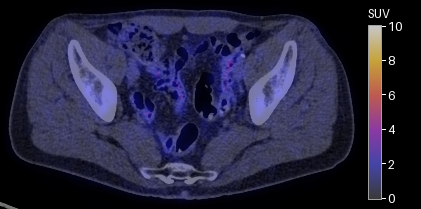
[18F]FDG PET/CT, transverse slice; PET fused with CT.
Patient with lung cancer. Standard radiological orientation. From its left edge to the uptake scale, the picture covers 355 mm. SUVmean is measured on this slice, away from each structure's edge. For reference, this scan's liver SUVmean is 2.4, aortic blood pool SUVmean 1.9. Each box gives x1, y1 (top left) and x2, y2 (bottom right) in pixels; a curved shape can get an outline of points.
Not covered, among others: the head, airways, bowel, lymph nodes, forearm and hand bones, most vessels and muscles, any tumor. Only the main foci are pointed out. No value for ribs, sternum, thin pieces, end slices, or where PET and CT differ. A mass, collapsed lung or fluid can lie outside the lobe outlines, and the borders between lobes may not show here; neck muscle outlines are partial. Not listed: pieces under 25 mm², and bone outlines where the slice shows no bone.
Pelvic level.
The left external iliac artery is at x1=237 y1=54 x2=244 y2=61. The right external iliac artery is at x1=128 y1=57 x2=135 y2=66. Left external iliac vein at x1=233 y1=61 x2=241 y2=80. The right external iliac vein is at x1=127 y1=67 x2=138 y2=81. Left gluteus maximus outline 325,119 329,119 329,140 321,149 277,161 239,180 222,180 222,174 257,145 298,133: SUVmean 0.6. The right gluteus maximus is at outline 33,111 119,148 138,170 141,180 128,180 95,161 40,146 34,138, SUVmean 0.6. Left gluteus medius, x1=273 y1=44 x2=333 y2=133, SUVmean 0.7. The right gluteus medius is at x1=30 y1=47 x2=75 y2=121, SUVmean 0.7. The left gluteus minimus is at outline 305,42 312,44 309,84 284,112 277,113 296,81 299,50, SUVmean 0.8. Right gluteus minimus outline 54,39 61,41 67,72 89,104 90,112 74,103 54,78 51,66: SUVmean 0.7. Left iliopsoas, x1=240 y1=27 x2=293 y2=81, SUVmean 0.8. The right iliopsoas is at x1=68 y1=27 x2=126 y2=80, SUVmean 0.8. Left ilium, x1=250 y1=41 x2=296 y2=124, SUVmean 1.4. The right ilium is at x1=68 y1=41 x2=116 y2=121, SUVmean 1.3. The sacrum is at x1=140 y1=164 x2=216 y2=183, SUVmean 0.6.